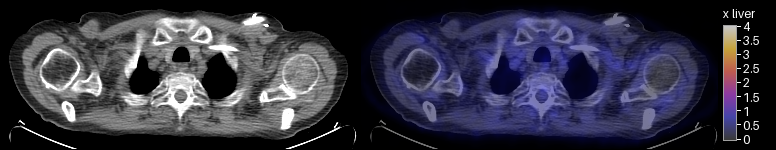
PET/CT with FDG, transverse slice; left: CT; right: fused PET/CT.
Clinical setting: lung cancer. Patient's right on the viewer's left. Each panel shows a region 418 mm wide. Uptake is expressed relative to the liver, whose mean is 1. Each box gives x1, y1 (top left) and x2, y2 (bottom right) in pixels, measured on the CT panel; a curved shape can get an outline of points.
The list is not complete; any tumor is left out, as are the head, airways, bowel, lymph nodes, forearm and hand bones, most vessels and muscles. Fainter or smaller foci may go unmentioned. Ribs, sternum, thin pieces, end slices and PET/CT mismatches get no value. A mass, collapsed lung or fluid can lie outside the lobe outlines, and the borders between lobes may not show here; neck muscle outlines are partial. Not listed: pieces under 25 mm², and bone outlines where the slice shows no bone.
Lower neck and top of the chest.
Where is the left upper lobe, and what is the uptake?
At x1=204 y1=55 x2=234 y2=97; mean uptake 0.2 times the liver's.
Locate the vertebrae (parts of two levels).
At x1=167 y1=72 x2=194 y2=84 and outline 178,85 190,86 193,93 207,105 203,107 191,104 180,117 170,104 152,105 170,86.
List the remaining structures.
Left deep back muscles: x1=185 y1=107 x2=207 y2=127; mean uptake 0.5 times the liver's
Sternum: x1=161 y1=18 x2=178 y2=31 and x1=184 y1=19 x2=198 y2=32
Left clavicle: x1=190 y1=25 x2=213 y2=43; mean uptake 0.3 times the liver's
Right clavicle: x1=151 y1=27 x2=171 y2=45; mean uptake 0.3 times the liver's
Left ribs: x1=226 y1=46 x2=236 y2=69 and x1=198 y1=88 x2=205 y2=94 and x1=217 y1=90 x2=241 y2=105
Right humerus: x1=40 y1=48 x2=79 y2=90; mean uptake 0.2 times the liver's
Right upper lobe: x1=132 y1=61 x2=157 y2=92
Right thyroid lobe: x1=164 y1=43 x2=178 y2=62
Right ribs: x1=125 y1=45 x2=139 y2=77 and x1=124 y1=89 x2=159 y2=105
Right deep back muscles: x1=151 y1=106 x2=175 y2=124; mean uptake 0.5 times the liver's
Right scapula: x1=69 y1=72 x2=101 y2=95 and x1=61 y1=101 x2=74 y2=120; mean uptake 0.3 times the liver's
Left humerus: x1=282 y1=55 x2=318 y2=95; mean uptake 0.1 times the liver's
Left scapula: x1=260 y1=83 x2=296 y2=101 and x1=282 y1=108 x2=294 y2=128; mean uptake 0.3 times the liver's
Left thyroid lobe: x1=179 y1=43 x2=199 y2=58